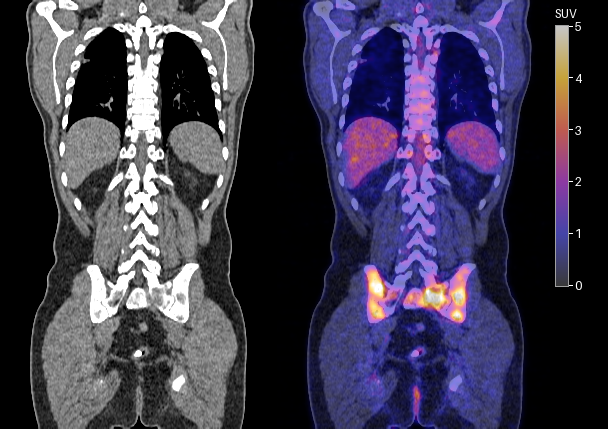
FDG PET/CT, coronal slice; CT on the left, PET fused with CT on the right.
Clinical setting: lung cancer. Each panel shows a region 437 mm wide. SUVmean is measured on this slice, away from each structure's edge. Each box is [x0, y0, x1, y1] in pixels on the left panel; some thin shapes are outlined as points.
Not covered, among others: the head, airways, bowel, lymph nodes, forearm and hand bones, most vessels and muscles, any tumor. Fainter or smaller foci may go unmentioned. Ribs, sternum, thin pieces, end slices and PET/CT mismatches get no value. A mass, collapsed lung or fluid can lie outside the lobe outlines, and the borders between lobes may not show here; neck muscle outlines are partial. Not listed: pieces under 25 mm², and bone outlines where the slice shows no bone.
The plane lies in the back part of the trunk.
On this slice:
Liver: [65, 118, 118, 188]; SUVmean about 2.2
Left lower lobe: [160, 56, 221, 141]; SUVmean about 0.7
Right lower lobe: [67, 60, 126, 132]; SUVmean about 0.7
Left upper lobe: [164, 32, 203, 63]; SUVmean about 0.6
Right upper lobe: [80, 28, 125, 70]; SUVmean about 0.7
Spleen: [169, 122, 221, 173]; SUVmean about 2.0
Left deep back muscles: [152, 193, 178, 265] and [146, 0, 163, 21]; SUVmean about 0.8
Right deep back muscles: [95, 199, 131, 271] and [118, 0, 137, 21]; SUVmean about 0.7
Left gluteus maximus: [175, 300, 234, 428]; SUVmean about 0.6
Right gluteus maximus: [44, 298, 116, 428]; SUVmean about 0.6
Left gluteus medius: [189, 272, 205, 312]; SUVmean about 0.8
Right gluteus medius: [73, 270, 90, 316]; SUVmean about 0.7
Left ilium: [168, 262, 196, 321]; SUVmean about 3.0 away from the focus
Left ischium: [172, 375, 184, 391]
Right ilium: [87, 264, 106, 321]; no mean, as the focus overlaps it
Sacrum: [126, 281, 172, 314] and [103, 281, 126, 316]; SUVmean about 2.1 outside the focus
Right clavicle: [59, 0, 76, 8]; SUVmean about 1.0
Left scapula: outline 224,0 232,0 226,7 218,26 218,33 223,39 226,54 226,87 224,89 225,54 221,37 214,29 204,23 213,21 216,18 220,9 224,6; SUVmean about 1.7
Right scapula: outline 42,0 52,0 54,2 54,8 51,13 53,20 64,32 72,32 60,41 54,54 54,80 59,94 58,102 53,78 53,56 57,37 49,22 37,12 37,4; SUVmean about 0.8
Vertebrae (parts of 17 levels): [138, 4, 145, 12] and [136, 15, 150, 27] and [126, 22, 141, 38] and [145, 24, 162, 38] and [133, 37, 139, 50] and [149, 37, 154, 48] and [134, 54, 139, 68] and [147, 56, 153, 68] and [132, 69, 153, 83] and [131, 84, 153, 98] and [130, 99, 154, 113] and [132, 116, 153, 128] and [131, 131, 137, 140] and [146, 131, 153, 141] and [127, 144, 135, 156] and [147, 144, 154, 160] and [126, 163, 139, 190] and [143, 163, 156, 190] and [124, 182, 157, 213] and [124, 202, 130, 211] and [152, 202, 156, 213] and outline 141,210 153,227 151,233 145,228 143,222 138,222 135,225 135,228 132,228 131,226 and [154, 225, 157, 235] and outline 138,232 143,234 145,241 153,247 153,250 151,248 147,248 142,243 136,243 133,246 130,246 130,244 138,235 and outline 138,249 148,260 154,260 153,271 150,271 145,262 139,258 135,259 128,269 122,271 122,262 129,260 and [155, 249, 158, 254] and [155, 262, 159, 273] and [118, 268, 120, 271] and [142, 268, 153, 278] and [122, 272, 134, 282]; SUVmean about 1.8
Right ribs: [113, 24, 125, 31] and [84, 28, 100, 38] and [126, 39, 131, 46] and [76, 45, 83, 55] and [127, 54, 132, 65] and [71, 62, 78, 72] and [127, 64, 132, 76] and [66, 79, 74, 89] and [128, 81, 131, 91] and [128, 94, 131, 104] and [65, 96, 71, 106] and [127, 109, 130, 119] and [63, 116, 66, 128] and [126, 127, 129, 136] and [60, 142, 64, 154] and [120, 148, 126, 158] and [62, 172, 65, 184] and [108, 174, 121, 188] and [75, 199, 79, 209]
Left ribs: outline 167,24 176,26 182,32 194,32 200,40 196,40 191,36 180,33 179,31 168,31 167,33 164,33 163,26 166,26 and [157, 39, 162, 46] and [201, 49, 210, 59] and [154, 54, 159, 66] and [208, 66, 215, 76] and [153, 66, 157, 78] and [211, 82, 218, 93] and [154, 82, 156, 89] and [214, 99, 219, 110] and [155, 112, 157, 119] and [218, 120, 224, 132] and [155, 127, 159, 138] and [223, 146, 226, 158] and [156, 148, 162, 160] and [218, 174, 222, 186] and [159, 176, 172, 184] and [201, 199, 207, 207]
A focus of increased uptake lies in the right ilium, at [93, 274, 106, 295]; peak over SUV 5, where the scale ends. A focus of increased uptake lies in the sacrum, at [145, 288, 167, 306]; peak over SUV 5, where the scale ends. Focal uptake in the left ilium, at [175, 288, 186, 302]: peak over SUV 5, where the scale ends. There is a focus of increased uptake in the right ilium (peak SUV 4.5 in this picture), at [96, 311, 104, 316]. Focal uptake in the right ilium, at [94, 305, 98, 308]: peak SUV 4.3 in this picture.